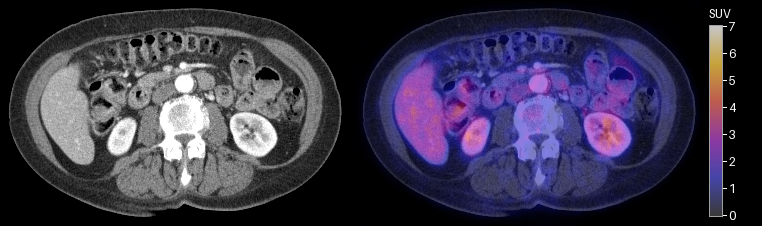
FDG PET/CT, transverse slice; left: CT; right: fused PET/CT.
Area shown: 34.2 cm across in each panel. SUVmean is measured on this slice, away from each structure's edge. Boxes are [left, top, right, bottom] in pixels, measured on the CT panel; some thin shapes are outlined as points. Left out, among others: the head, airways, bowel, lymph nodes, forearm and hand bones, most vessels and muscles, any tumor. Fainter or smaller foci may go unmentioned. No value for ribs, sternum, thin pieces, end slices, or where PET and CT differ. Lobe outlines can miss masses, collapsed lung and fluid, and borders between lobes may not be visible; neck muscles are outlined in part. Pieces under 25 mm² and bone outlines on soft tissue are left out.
The slice passes through the abdomen.
Outlined structures:
Left kidney: [230, 113, 276, 156]; SUVmean 3.0
Right kidney: [108, 117, 135, 153]; SUVmean 3.1
Liver: [40, 65, 93, 164]; SUVmean 2.8
Pancreas: [140, 73, 164, 85]
Aorta: [174, 74, 192, 92]; SUVmean 2.4
Inferior vena cava: [153, 83, 173, 102]; SUVmean 2.0
Left deep back muscles: [191, 153, 249, 192]; SUVmean 0.7
Right deep back muscles: [119, 157, 178, 196]; SUVmean 0.7
Left psoas: [207, 105, 226, 141]; SUVmean 1.0
Right psoas: [139, 108, 156, 142]; SUVmean 0.8
Vertebrae (parts of two levels): [153, 97, 209, 159] and [188, 146, 198, 156] and [170, 148, 181, 158] and [182, 171, 189, 182]; SUVmean 1.8